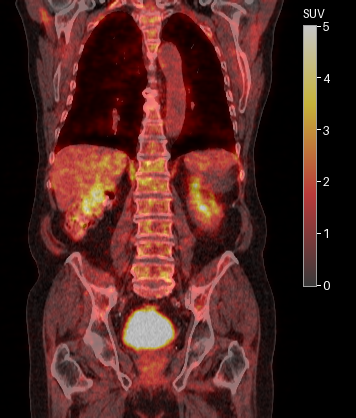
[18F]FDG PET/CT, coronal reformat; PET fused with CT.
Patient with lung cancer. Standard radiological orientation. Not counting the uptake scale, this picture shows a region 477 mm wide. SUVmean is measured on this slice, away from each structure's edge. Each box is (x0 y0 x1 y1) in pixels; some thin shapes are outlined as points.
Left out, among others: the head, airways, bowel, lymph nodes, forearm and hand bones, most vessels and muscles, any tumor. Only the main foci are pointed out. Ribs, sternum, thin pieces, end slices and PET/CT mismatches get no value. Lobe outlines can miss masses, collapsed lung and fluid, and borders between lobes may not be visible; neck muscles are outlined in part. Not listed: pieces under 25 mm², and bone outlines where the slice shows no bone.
The plane lies in the back part of the trunk.
Bladder (123 307 174 346): peak above the display maximum of SUV 5. The left kidney is at (186 191 222 230). Liver (51 144 125 211): mean SUV 2.1. Lower lobe of the left lung (172 84 233 158): mean SUV 0.5, well below the liver. Lower lobe of the right lung, (55 77 146 156), mean SUV 0.5, well below the liver. Upper lobe of the left lung, (162 13 222 91), mean SUV 0.5, well below the liver. Upper lobe of the right lung (74 13 144 96): mean SUV 0.6, well below the liver. Spleen (184 148 235 190): mean SUV 1.5 outside the focus, below the liver. Aorta, (158 43 185 136), mean SUV 1.4, below the liver. Left gluteus medius, (218 264 255 340), mean SUV 0.7. Right gluteus medius, (44 266 78 350), mean SUV 0.7. Left gluteus minimus: (209 289 223 335). The right gluteus minimus is at (75 292 90 340), mean SUV 0.9. Left psoas muscle, (173 197 191 267), mean SUV 1.0. Left iliacus muscle at (196 266 213 282). Right psoas muscle (112 197 132 265): mean SUV 1.1. Right iliopsoas muscle: (85 266 110 284). Left iliac bone, acetabulum and ischium, outline 224,251 231,251 237,259 237,263 234,261 219,277 208,298 208,316 213,342 198,365 190,369 184,387 180,391 175,391 173,389 173,379 181,372 185,363 187,341 194,325 194,313 189,308 191,287 202,287 216,275 217,264, mean SUV 0.9. The right iliac bone, acetabulum and ischium are at outline 73,251 78,251 84,275 93,285 98,287 111,285 113,305 107,313 106,320 113,339 118,370 120,373 127,375 130,381 127,389 123,387 114,367 101,363 91,345 84,340 84,334 91,318 92,302 89,292 79,280 71,264 65,261, mean SUV 1.0. Sacrum (133 283 172 299) and (185 294 188 303): mean SUV 1.8. The left clavicle is at (199 0 211 5). Right clavicle at (99 0 103 3). Left femur, (213 341 248 395), mean SUV 0.4. Right femur (51 345 91 398) and (85 343 90 348): mean SUV 0.5. Left humerus at (244 0 253 5). Right humerus, (48 0 71 10), mean SUV 0.2. The left scapula is at outline 212,0 230,0 242,6 245,11 238,21 238,44 244,52 249,69 249,89 243,111 239,111 238,108 239,99 243,91 243,82 233,34 226,19 212,10, mean SUV 0.9. Right scapula, (55 0 94 42) and (53 66 59 100), mean SUV 0.6. Vertebrae (parts of 16 levels) (124 0 149 12) and (156 0 175 6) and (139 11 160 29) and (142 28 158 42) and (145 43 158 55) and (147 54 155 63) and (144 88 153 93) and (142 92 158 106) and (144 107 160 121) and (139 122 164 138) and (137 141 169 156) and (136 157 169 173) and (134 176 171 194) and (133 199 172 216) and (133 217 172 237) and (135 240 172 260) and (130 262 172 282): mean SUV 2.2. Right ribs at (109 0 124 8) and (133 13 137 20) and (87 22 97 31) and (79 45 82 53) and (73 64 77 74) and (70 81 74 91) and (67 96 72 104) and (61 111 66 121) and (55 127 59 140) and (49 152 53 162) and (46 180 50 186). Left ribs: (162 9 171 18) and (200 26 211 36) and (215 47 219 55) and (220 62 225 70) and (224 77 228 85) and (226 92 231 100) and (229 107 235 115) and (233 122 235 130) and (236 144 240 153) and (241 171 243 179).
On PET there is increased uptake at (198 204 206 211), in or next to the left kidney (peak above the display maximum of SUV 5).
Focal uptake over the spleen, at (193 184 196 186): SUV up to 4.8 here.
There is also increased uptake at (90 189 102 205) and (83 199 89 211) (brightest of these: SUV up to 4.8 here).